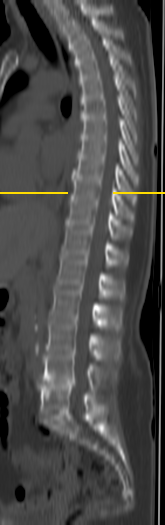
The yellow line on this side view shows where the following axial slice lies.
The line runs through the body of T10.
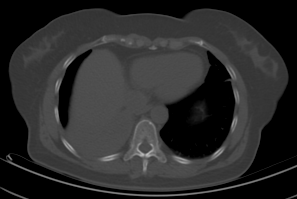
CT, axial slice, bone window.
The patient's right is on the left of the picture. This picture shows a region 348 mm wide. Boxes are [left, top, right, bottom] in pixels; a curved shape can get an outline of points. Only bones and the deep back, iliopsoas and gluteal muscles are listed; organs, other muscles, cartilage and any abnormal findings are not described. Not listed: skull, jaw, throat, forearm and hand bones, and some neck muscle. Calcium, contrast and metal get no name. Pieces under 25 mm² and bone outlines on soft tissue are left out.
Labeled structures:
Part of T9: [143, 159, 147, 171]
T10: [124, 120, 166, 162]
Left rib 6: [227, 66, 235, 79]
Left rib 7: [234, 90, 239, 103]
Left rib 8: [231, 117, 236, 131]
Left rib 9: [209, 147, 224, 160]
Left rib 10: [172, 156, 192, 163]
Right rib 5: [93, 38, 104, 45]
Right rib 6: [63, 55, 74, 68]
Right rib 7: [55, 79, 60, 93]
Right rib 8: [55, 107, 58, 122]
Right rib 9: [62, 139, 78, 156]
Right rib 10: [99, 154, 119, 161]
Left paraspinal muscles: [148, 160, 188, 176]
Right paraspinal muscles: [105, 158, 141, 173]